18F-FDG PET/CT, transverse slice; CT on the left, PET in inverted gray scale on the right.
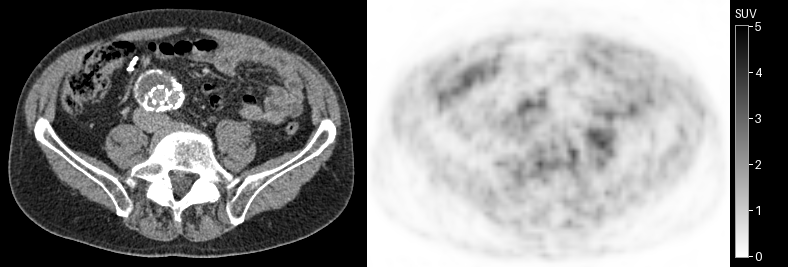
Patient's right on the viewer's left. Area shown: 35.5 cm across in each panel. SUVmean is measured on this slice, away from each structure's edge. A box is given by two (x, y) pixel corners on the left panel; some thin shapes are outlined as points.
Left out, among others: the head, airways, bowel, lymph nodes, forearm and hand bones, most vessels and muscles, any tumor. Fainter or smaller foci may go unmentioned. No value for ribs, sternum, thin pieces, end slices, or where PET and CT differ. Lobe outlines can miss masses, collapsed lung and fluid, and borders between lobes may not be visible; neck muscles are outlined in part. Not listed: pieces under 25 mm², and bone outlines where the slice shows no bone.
Pelvic level.
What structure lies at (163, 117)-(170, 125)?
Left common iliac vein.
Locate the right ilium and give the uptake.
Outline (40, 117) (48, 121) (60, 142) (78, 158) (119, 181) (131, 201) (127, 217) (118, 216) (114, 201) (99, 183) (35, 137) (34, 127); SUVmean 0.9.
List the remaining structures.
Vertebra: (132, 132)-(230, 220); SUVmean 1.8
Inferior vena cava: (134, 110)-(148, 128)
Right psoas: (106, 126)-(144, 165); SUVmean 0.8
Right deep back muscles: (132, 198)-(174, 239); SUVmean 0.8
Aorta: (142, 70)-(177, 102); SUVmean 0.8
Right iliacus: (80, 153)-(108, 169)
Right gluteus medius: outline (43, 147) (56, 153) (104, 190) (110, 206) (100, 205) (61, 180) (43, 156); SUVmean 0.8
Left gluteus medius: outline (325, 150) (330, 152) (327, 162) (293, 199) (279, 208) (257, 214) (251, 211) (252, 203) (263, 190); SUVmean 0.8
Left ilium: outline (325, 118) (334, 124) (333, 140) (316, 156) (263, 186) (248, 204) (242, 222) (231, 223) (226, 204) (231, 202) (246, 178) (276, 169) (296, 157) (311, 142); SUVmean 1.0
Sacrum: (226, 178)-(237, 188) and (126, 178)-(136, 186)
Left common iliac artery: (165, 93)-(181, 108)
Left iliacus: (249, 152)-(293, 172)
Left psoas: (215, 121)-(253, 166); SUVmean 2.3
Left deep back muscles: (188, 206)-(225, 239); SUVmean 1.0